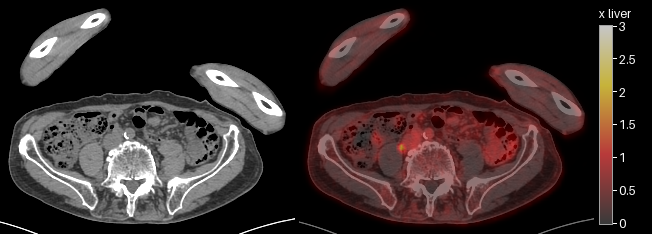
FDG PET/CT, axial slice; CT on the left, PET fused with CT on the right.
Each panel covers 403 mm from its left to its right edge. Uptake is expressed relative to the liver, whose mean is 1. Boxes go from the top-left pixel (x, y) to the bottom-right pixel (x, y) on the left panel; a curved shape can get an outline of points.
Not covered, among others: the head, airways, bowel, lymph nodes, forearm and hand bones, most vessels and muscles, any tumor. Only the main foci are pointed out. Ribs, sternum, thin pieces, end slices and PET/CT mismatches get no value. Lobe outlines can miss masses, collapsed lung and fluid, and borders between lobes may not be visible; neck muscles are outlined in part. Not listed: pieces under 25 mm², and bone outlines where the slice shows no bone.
The slice passes through the pelvis.
Outlined structures:
- Left common iliac artery: (124, 128) to (134, 138)
- Right common iliac artery: (112, 127) to (124, 136)
- Left paraspinal muscles: (137, 199) to (165, 220); about 0.3 x liver
- Right paraspinal muscles: (98, 195) to (125, 218); about 0.4 x liver
- Left gluteus maximus: (185, 200) to (204, 210)
- Right gluteus maximus: (67, 200) to (77, 205)
- Left gluteus medius: outline (240, 149) (243, 150) (243, 163) (236, 175) (218, 190) (186, 203) (188, 194) (215, 177) (231, 163); about 0.2 x liver
- Right gluteus medius: outline (26, 161) (31, 162) (46, 176) (74, 191) (79, 202) (44, 186) (24, 167); about 0.2 x liver
- Left psoas muscle: (159, 142) to (184, 173); about 0.2 x liver
- Left iliacus muscle: outline (221, 151) (218, 163) (211, 169) (189, 177) (182, 176) (183, 172) (196, 169) (213, 161) (219, 156); about 0.2 x liver
- Right psoas muscle: (79, 144) to (103, 175); about 0.2 x liver
- Right iliacus muscle: (61, 170) to (79, 177)
- Left iliac bone: outline (229, 125) (234, 125) (237, 130) (238, 147) (234, 156) (214, 175) (195, 184) (182, 199) (179, 209) (170, 214) (167, 202) (175, 179) (201, 176) (218, 164) (225, 149) (224, 135) (228, 132); about 0.3 x liver
- Right iliac bone: outline (27, 134) (32, 136) (39, 155) (52, 169) (89, 183) (97, 199) (92, 209) (83, 204) (83, 200) (75, 190) (50, 176) (20, 153) (21, 139); about 0.4 x liver
- Sacrum: (168, 180) to (174, 188)
- Vertebrae (parts of two levels): (101, 148) to (162, 215) and (117, 192) to (121, 195); about 0.5 x liver